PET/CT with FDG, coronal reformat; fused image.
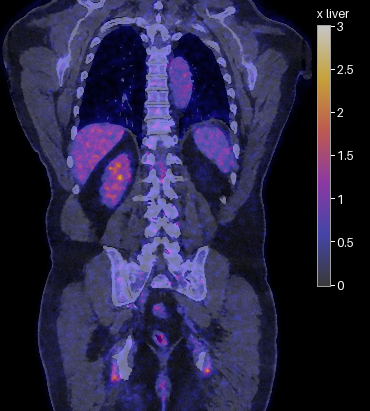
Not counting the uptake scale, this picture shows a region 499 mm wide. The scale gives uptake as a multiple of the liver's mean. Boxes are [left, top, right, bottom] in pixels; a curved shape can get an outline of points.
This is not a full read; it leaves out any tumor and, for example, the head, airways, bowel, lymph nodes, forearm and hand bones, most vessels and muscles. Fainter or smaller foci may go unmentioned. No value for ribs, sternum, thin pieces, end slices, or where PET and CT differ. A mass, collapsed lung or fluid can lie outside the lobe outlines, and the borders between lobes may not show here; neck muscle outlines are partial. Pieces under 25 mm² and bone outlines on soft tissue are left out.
The plane lies in the back part of the trunk.
Structures:
Right kidney: [99, 152, 130, 206]; about 1.3 x liver
Liver: [72, 124, 122, 184]; mean uptake on this slice 1.1 times the whole liver's mean
Lower lobe of the left lung: [174, 50, 229, 134]; about 0.3 x liver
Lower lobe of the right lung: [79, 57, 145, 143]; about 0.3 x liver
Middle lobe of the right lung: [81, 84, 103, 104]
Upper lobe of the left lung: [175, 32, 218, 66]; about 0.2 x liver
Upper lobe of the right lung: [85, 25, 145, 86]; about 0.2 x liver
Spleen: [194, 126, 232, 171]; about 0.8 x liver
Aorta: [169, 56, 192, 106]; about 0.8 x liver
Left paraspinal muscles: [178, 196, 201, 248] and [162, 1, 180, 28]; about 0.3 x liver
Right paraspinal muscles: [135, 0, 154, 24] and [130, 234, 140, 246]; about 0.4 x liver
Left gluteus maximus: [211, 276, 258, 410]; about 0.2 x liver
Right gluteus maximus: [58, 281, 104, 410]; about 0.2 x liver
Left gluteus medius: [206, 250, 229, 310]; about 0.2 x liver
Right gluteus medius: [83, 251, 109, 309]; about 0.2 x liver
Left iliac bone: [188, 245, 207, 300]; about 0.5 x liver
Left ischium: [196, 350, 205, 370]
Right iliac bone: [102, 245, 132, 305]; about 0.6 x liver
Right pelvic bone: [112, 335, 131, 379]; about 0.3 x liver
Sacrum: [123, 261, 150, 300] and [168, 259, 191, 294] and [151, 274, 169, 286]; about 0.6 x liver
Left scapula: outline 229,5 233,6 234,9 223,17 223,21 237,35 242,45 244,59 251,61 256,66 256,79 251,88 238,40 228,26 222,24 216,16 208,15 207,11 210,14 214,14 215,12 223,11; about 0.5 x liver
Right scapula: outline 77,0 104,0 102,4 91,9 88,14 78,21 78,26 76,27 75,33 69,41 70,56 68,64 62,72 62,81 60,83 58,81 58,74 56,69 58,57 62,57 67,53 68,40 70,38 71,32 77,23 77,20 87,11 86,6; about 0.6 x liver
Vertebrae (parts of 17 levels): [154, 0, 162, 8] and [156, 12, 160, 20] and [138, 16, 167, 30] and [175, 19, 179, 23] and [147, 31, 154, 39] and [161, 31, 168, 38] and [151, 42, 154, 45] and [147, 46, 167, 60] and [147, 62, 167, 75] and [146, 76, 167, 88] and [146, 90, 167, 101] and [145, 104, 169, 116] and [147, 119, 170, 133] and [147, 134, 170, 148] and [166, 152, 171, 163] and [149, 154, 153, 163] and outline 168,169 172,174 181,176 181,179 168,181 169,188 168,195 166,195 164,190 164,177 and [145, 170, 158, 195] and outline 151,187 151,194 155,202 158,197 164,197 165,201 169,202 171,207 169,215 166,215 163,206 159,207 157,214 152,215 152,204 149,203 151,199 133,199 133,196 136,195 146,195 and [170, 187, 177, 199] and [143, 205, 174, 235] and [171, 206, 178, 218] and [175, 225, 179, 236] and [144, 226, 148, 236] and [146, 237, 159, 253] and [163, 237, 176, 251] and outline 177,242 179,245 179,249 177,252 178,255 174,257 171,263 169,263 169,260 164,255 164,252 166,254 172,254 175,249 175,244 and [141, 245, 154, 261]; about 0.6 x liver
Right ribs: outline 120,17 129,17 130,19 134,19 134,21 112,24 100,31 101,26 107,21 119,19 and [141, 35, 147, 40] and [90, 37, 98, 46] and [146, 47, 148, 54] and [85, 54, 93, 63] and [80, 71, 86, 80] and [77, 87, 82, 98] and [73, 106, 78, 116] and [71, 127, 75, 139] and [143, 137, 146, 145] and [141, 155, 146, 163] and [66, 157, 71, 168] and [72, 185, 78, 194]
Left ribs: [192, 25, 205, 31] and [171, 32, 180, 39] and [206, 40, 218, 51] and [167, 45, 170, 53] and [218, 57, 225, 66] and [223, 74, 229, 83] and [227, 89, 234, 98] and [230, 104, 235, 113] and [171, 120, 173, 124] and [230, 122, 236, 133] and [172, 135, 176, 145] and [233, 145, 238, 158] and [173, 156, 180, 164] and [230, 172, 235, 184] and [220, 197, 225, 204]
On PET there is increased uptake at [118, 175, 120, 179], in or next to the right kidney (up to 2.4 x liver).